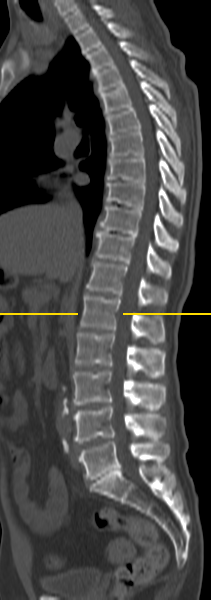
The yellow line on this side view shows where the following axial slice lies.
Level: L1.
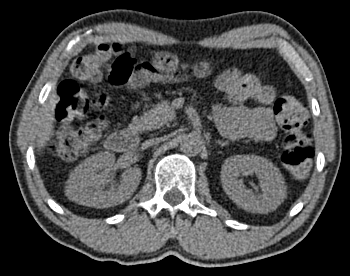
Transverse CT slice, soft-tissue window.
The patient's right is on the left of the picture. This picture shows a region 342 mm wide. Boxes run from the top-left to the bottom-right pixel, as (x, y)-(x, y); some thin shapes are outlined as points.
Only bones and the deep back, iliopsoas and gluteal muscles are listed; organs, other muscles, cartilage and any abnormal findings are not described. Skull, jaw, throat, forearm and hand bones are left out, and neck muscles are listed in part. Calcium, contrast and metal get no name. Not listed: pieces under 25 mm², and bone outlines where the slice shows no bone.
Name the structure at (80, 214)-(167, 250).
Right deep back muscles.
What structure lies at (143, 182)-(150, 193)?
Right psoas.
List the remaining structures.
Right 10th rib: (27, 147)-(33, 167)
Left 9th rib: (312, 99)-(319, 113)
Right 12th rib: (106, 216)-(122, 223)
Right 9th rib: (40, 83)-(50, 101)
Left deep back muscles: (178, 216)-(264, 253)
L1 vertebra: (138, 155)-(215, 217)
Right 11th rib: (47, 199)-(62, 212)
Left 12th rib: (226, 220)-(247, 229)
Left 11th rib: (291, 202)-(302, 215)
Left psoas: (201, 179)-(207, 193)
Left 10th rib: (317, 153)-(324, 169)